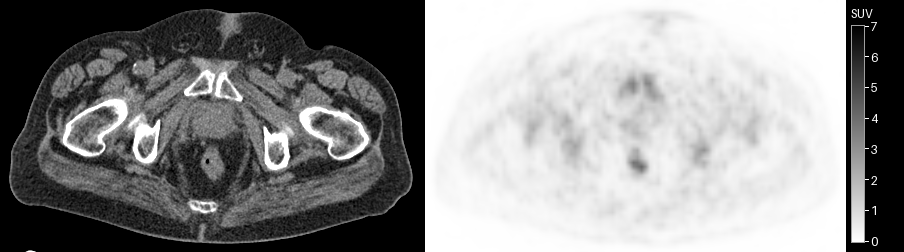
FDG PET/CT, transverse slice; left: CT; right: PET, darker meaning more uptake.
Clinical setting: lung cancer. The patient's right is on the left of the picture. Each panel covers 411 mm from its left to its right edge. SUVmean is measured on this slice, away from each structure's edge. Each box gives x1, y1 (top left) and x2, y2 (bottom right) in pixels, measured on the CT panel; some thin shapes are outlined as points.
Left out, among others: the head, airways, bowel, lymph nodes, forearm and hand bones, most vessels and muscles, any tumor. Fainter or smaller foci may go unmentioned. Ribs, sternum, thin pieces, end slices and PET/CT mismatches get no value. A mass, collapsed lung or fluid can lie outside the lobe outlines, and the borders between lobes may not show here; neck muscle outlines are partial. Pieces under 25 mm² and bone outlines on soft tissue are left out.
The slice passes through the pelvis.
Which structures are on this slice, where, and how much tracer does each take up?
Structures:
- Right femoral artery: x1=133 y1=62 x2=143 y2=72
- Left gluteus maximus: x1=227 y1=157 x2=378 y2=224; SUVmean 0.6
- Right gluteus maximus: x1=45 y1=154 x2=183 y2=218; SUVmean 0.5
- Left iliopsoas: x1=304 y1=83 x2=329 y2=102; SUVmean 0.9
- Right iliopsoas: x1=104 y1=73 x2=129 y2=92; SUVmean 0.9
- Left ischium: x1=265 y1=128 x2=291 y2=169; SUVmean 1.9
- Left pubic bone: x1=215 y1=70 x2=241 y2=101; SUVmean 2.5
- Right ischium: x1=132 y1=121 x2=159 y2=163; SUVmean 1.8
- Right pubic bone: x1=185 y1=69 x2=214 y2=97; SUVmean 2.2
- Coccyx or lowest sacrum: x1=189 y1=201 x2=216 y2=212
- Left femur: x1=299 y1=106 x2=368 y2=159; SUVmean 0.8
- Right femur: x1=63 y1=98 x2=128 y2=156; SUVmean 0.8